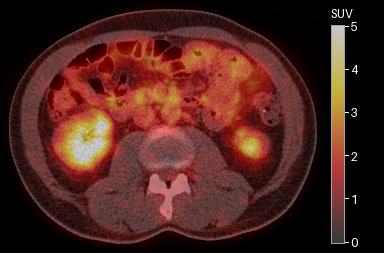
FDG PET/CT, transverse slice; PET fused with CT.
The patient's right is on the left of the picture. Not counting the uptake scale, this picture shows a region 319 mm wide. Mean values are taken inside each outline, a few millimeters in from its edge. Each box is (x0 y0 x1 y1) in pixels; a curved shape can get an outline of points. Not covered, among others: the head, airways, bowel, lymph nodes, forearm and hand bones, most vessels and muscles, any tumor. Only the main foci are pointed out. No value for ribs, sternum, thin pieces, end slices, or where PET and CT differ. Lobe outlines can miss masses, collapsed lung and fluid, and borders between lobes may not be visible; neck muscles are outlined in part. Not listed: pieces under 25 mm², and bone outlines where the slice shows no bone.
The slice passes through the abdomen.
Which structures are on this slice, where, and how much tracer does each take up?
Left kidney (235 129 270 157): SUVmean about 3.0. Right kidney, (52 109 113 169), SUVmean about 4.0. Pancreas: (134 89 153 98). Aorta, (160 102 181 121), SUVmean about 2.3. Inferior vena cava (134 105 154 126): SUVmean about 1.9. Left deep back muscles (175 184 244 226): SUVmean about 0.6. The right deep back muscles are at (92 187 159 229), SUVmean about 0.6. Left psoas, (192 130 222 174), SUVmean about 0.8. The right psoas is at (111 133 139 178), SUVmean about 0.7. Vertebrae (parts of two levels) at (149 127 171 138) and (171 162 184 166) and (148 173 158 192) and (177 173 190 192) and (154 181 182 217).
Increased uptake in or close to the right kidney lies at (73 119 106 161); peak over SUV 5, where the scale ends.